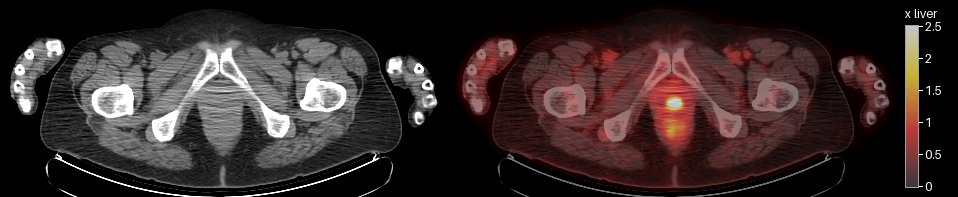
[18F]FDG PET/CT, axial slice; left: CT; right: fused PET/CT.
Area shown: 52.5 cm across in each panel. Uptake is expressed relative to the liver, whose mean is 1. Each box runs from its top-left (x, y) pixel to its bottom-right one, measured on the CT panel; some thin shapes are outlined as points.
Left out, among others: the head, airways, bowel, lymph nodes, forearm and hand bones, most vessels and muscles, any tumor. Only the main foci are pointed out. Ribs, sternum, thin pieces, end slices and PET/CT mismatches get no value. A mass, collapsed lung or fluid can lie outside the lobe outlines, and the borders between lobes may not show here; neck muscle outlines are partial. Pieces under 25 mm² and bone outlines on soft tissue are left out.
Pelvic level.
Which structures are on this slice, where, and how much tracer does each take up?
Left gluteus maximus (258, 119) to (345, 167): mean uptake 0.2 times the liver's. Right gluteus maximus (93, 122) to (190, 168): mean uptake 0.3 times the liver's. Left iliopsoas (296, 64) to (313, 81): mean uptake 0.2 times the liver's. Right iliopsoas, (124, 66) to (142, 86), mean uptake 0.3 times the liver's. The left ischium and pubic bone are at outline (224, 47) (231, 49) (235, 64) (260, 101) (272, 111) (288, 117) (288, 127) (281, 137) (268, 133) (266, 119) (256, 102) (220, 71) (220, 53), mean uptake 0.4 times the liver's. Right pubic bone, outline (208, 50) (216, 54) (218, 69) (184, 100), mean uptake 0.6 times the liver's. Right ischium (152, 109) to (178, 141): mean uptake 0.3 times the liver's. Left femur, (301, 78) to (346, 112), mean uptake 0.2 times the liver's. Right femur, (91, 84) to (133, 118), mean uptake 0.3 times the liver's.
Further areas of uptake in the abdomen or pelvis: (215, 98) to (229, 108); peak over 2.5 x liver, where the scale ends.